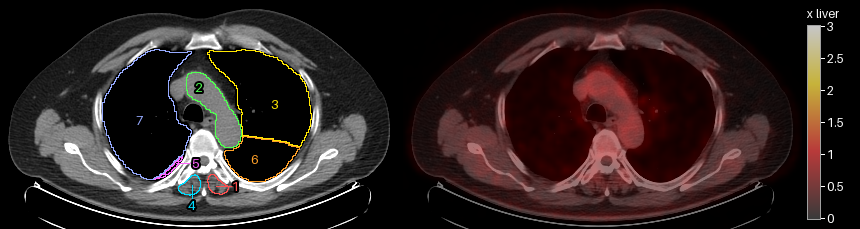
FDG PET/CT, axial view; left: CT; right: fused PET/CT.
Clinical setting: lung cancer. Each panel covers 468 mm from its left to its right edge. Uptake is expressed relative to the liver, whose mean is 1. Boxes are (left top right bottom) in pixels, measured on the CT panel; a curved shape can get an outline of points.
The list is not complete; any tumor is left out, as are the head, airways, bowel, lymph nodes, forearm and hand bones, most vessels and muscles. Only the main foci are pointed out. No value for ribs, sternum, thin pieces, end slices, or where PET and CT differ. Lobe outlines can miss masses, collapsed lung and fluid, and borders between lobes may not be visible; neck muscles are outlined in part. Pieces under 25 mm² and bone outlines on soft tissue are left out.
The slice passes through the chest.
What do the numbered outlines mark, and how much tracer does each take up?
1: left paraspinal muscles, about 0.4 x liver
2: aorta, about 0.7 x liver
3: upper lobe of the left lung, about 0.2 x liver
4: right paraspinal muscles, about 0.4 x liver
5: lower lobe of the right lung
6: lower lobe of the left lung, about 0.3 x liver
7: upper lobe of the right lung, about 0.3 x liver
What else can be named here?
Left scapula: outline 330,149 335,149 337,153 330,158 322,159 316,169 310,174 282,189 277,189 280,184 290,183 313,170 320,156
Right scapula: outline 66,143 72,143 78,148 85,163 90,168 106,173 129,189 123,190 106,175 89,169 78,154 66,150
Sternum: (187 34 220 49)
Vertebrae (parts of two levels): (194 130 217 149) and outline 192,137 199,142 195,144 198,150 212,152 212,159 226,176 227,182 220,179 214,169 210,168 204,172 195,169 183,182 178,183 180,176 192,162 and (202 190 205 195)
Right ribs: (128 44 153 63) and (95 96 101 127) and (106 151 124 174) and outline 186,151 191,159 176,181 171,185 149,191 152,185 167,177 180,164
Left ribs: (257 44 269 53) and (300 70 313 89) and (311 108 318 133) and outline 220,151 227,166 238,177 252,183 266,182 296,162 298,165 274,186 263,190 251,189 234,185 230,181 217,160 216,156